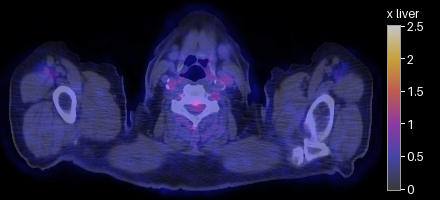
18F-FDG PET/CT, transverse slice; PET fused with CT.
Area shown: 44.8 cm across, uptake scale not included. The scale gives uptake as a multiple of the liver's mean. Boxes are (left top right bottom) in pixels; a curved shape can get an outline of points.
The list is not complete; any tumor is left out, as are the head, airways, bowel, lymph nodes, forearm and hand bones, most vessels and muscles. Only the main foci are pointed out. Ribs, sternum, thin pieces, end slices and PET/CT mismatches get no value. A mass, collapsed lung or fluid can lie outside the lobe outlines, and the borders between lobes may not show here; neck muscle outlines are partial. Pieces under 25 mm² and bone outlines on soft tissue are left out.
Middle of the neck.
| Structure | Location | Uptake |
|---|---|---|
| left deep back muscles (part) | (203 125 215 139) | - |
| left clavicle | (291 147 303 164) | - |
| left humerus | (306 94 333 144) | mean uptake 0.4 times the liver's |
| right humerus | (53 86 76 123) | mean uptake 0.4 times the liver's |
| left scapula | (303 138 328 160) | mean uptake 0.4 times the liver's |
| cervical vertebrae (parts of two levels) | (186 85 201 92) and outline 185,87 191,95 198,95 203,89 209,94 206,98 210,102 216,101 218,107 217,111 203,116 195,128 189,118 171,109 172,100 178,102 | - |